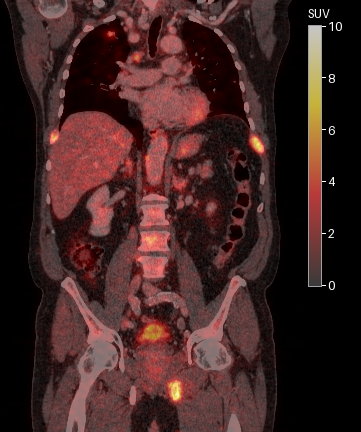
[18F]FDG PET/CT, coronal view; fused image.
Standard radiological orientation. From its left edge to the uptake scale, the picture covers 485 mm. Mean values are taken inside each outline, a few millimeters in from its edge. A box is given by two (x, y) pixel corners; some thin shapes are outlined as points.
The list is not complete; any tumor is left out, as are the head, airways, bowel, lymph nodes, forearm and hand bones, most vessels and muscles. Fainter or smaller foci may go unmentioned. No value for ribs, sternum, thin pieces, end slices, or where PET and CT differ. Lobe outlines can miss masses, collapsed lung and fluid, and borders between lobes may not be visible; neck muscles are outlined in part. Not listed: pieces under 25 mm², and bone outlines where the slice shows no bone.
The plane lies in the middle of the trunk.
[{"structure": "left adrenal gland", "location": "(172, 174)-(188, 190)"}, {"structure": "right adrenal gland", "location": "(119, 155)-(131, 175)"}, {"structure": "urinary bladder", "location": "(143, 325)-(165, 341)", "uptake": "peak SUV 6.5 in this picture"}, {"structure": "left kidney", "location": "(207, 204)-(213, 211)"}, {"structure": "right kidney", "location": "(87, 186)-(113, 235)", "uptake": "SUVmean 2.0"}, {"structure": "liver", "location": "(49, 111)-(131, 218)", "uptake": "SUVmean 2.4"}, {"structure": "left lower lobe", "location": "(216, 110)-(247, 122)"}, {"structure": "right lower lobe", "location": "(59, 91)-(126, 125) and (128, 122)-(141, 147)", "uptake": "SUVmean 0.5"}, {"structure": "right middle lobe", "location": "(65, 75)-(126, 104)", "uptake": "SUVmean 0.8"}, {"structure": "left upper lobe", "location": "(182, 21)-(243, 113)", "uptake": "SUVmean 0.7"}, {"structure": "right upper lobe", "location": "(69, 20)-(128, 78)", "uptake": "SUVmean 0.5"}, {"structure": "pancreas", "location": "(194, 159)-(212, 178)", "uptake": "SUVmean 1.8"}, {"structure": "stomach", "location": "(172, 133)-(204, 158)", "uptake": "SUVmean 2.5; in or next to it: peak SUV 5.0 in this picture"}, {"structure": "right thyroid lobe", "location": "(138, 13)-(147, 28)"}, {"structure": "myocardium", "location": "(179, 86)-(209, 125)", "uptake": "SUVmean 2.9"}, {"structure": "left atrium", "location": "(138, 83)-(182, 120)", "uptake": "SUVmean 1.9"}, {"structure": "right atrium", "location": "(144, 116)-(147, 120)"}, {"structure": "left ventricle", "location": "(179, 95)-(195, 119)", "uptake": "SUVmean 2.2"}, {"structure": "aorta", "location": "(144, 136)-(166, 184) and (160, 35)-(180, 53)", "uptake": "SUVmean 2.2"}, {"structure": "left iliac artery", "location": "outline (169, 291) (180, 296) (186, 308) (185, 315) (181, 312) (179, 306) (170, 300) (163, 299) (152, 303) (146, 302) (146, 299) (155, 296) (159, 292)", "uptake": "SUVmean 1.4"}, {"structure": "left external iliac artery", "location": "(184, 330)-(189, 335)"}, {"structure": "right iliac artery", "location": "(128, 294)-(139, 313) and (126, 321)-(133, 327)"}, {"structure": "left common iliac vein", "location": "(142, 281)-(157, 297)", "uptake": "SUVmean 1.8"}, {"structure": "left iliac vein", "location": "(177, 318)-(184, 328)"}, {"structure": "right common iliac vein", "location": "(130, 276)-(140, 292)", "uptake": "SUVmean 1.9"}, {"structure": "right iliac vein", "location": "(120, 317)-(126, 329)"}, {"structure": "inferior vena cava", "location": "(141, 116)-(156, 128)"}, {"structure": "portal and splenic vein", "location": "(188, 167)-(193, 175)"}, {"structure": "pulmonary artery", "location": "(122, 58)-(178, 85)", "uptake": "SUVmean 1.8"}, {"structure": "left gluteus medius", "location": "(238, 291)-(256, 342)", "uptake": "SUVmean 1.0"}, {"structure": "right gluteus medius", "location": "(51, 298)-(70, 348)", "uptake": "SUVmean 1.3"}, {"structure": "left gluteus minimus", "location": "(226, 300)-(242, 346)", "uptake": "SUVmean 0.9"}, {"structure": "right gluteus minimus", "location": "(68, 294)-(84, 343)", "uptake": "SUVmean 0.9"}, {"structure": "left iliopsoas", "location": "(179, 255)-(228, 328) and (219, 375)-(229, 393)", "uptake": "SUVmean 0.8"}, {"structure": "right iliopsoas", "location": "outline (132, 231) (135, 236) (135, 243) (133, 260) (129, 268) (125, 301) (117, 327) (110, 328) (106, 327) (91, 312) (81, 297) (80, 291) (87, 298) (99, 304) (104, 303) (108, 268) (116, 251)", "uptake": "SUVmean 0.9"}, {"structure": "left ilium and acetabulum", "location": "outline (237, 275) (245, 281) (245, 285) (238, 286) (231, 296) (219, 340) (207, 340) (196, 349) (192, 349) (190, 352) (191, 362) (188, 362) (188, 338) (194, 331) (205, 328) (213, 320) (227, 295) (230, 281)", "uptake": "SUVmean 1.7"}, {"structure": "left inferior pubic (ischiopubic) ramus", "location": "(171, 381)-(178, 400)", "uptake": "overlapped by the focus"}, {"structure": "right ilium and acetabulum", "location": "outline (66, 277) (72, 279) (79, 297) (93, 316) (101, 324) (114, 330) (117, 334) (121, 341) (123, 370) (119, 367) (119, 358) (108, 346) (104, 344) (90, 345) (87, 342) (89, 334) (87, 323) (73, 296) (61, 285)", "uptake": "SUVmean 1.6"}, {"structure": "right inferior pubic (ischiopubic) ramus and ischium", "location": "(129, 386)-(134, 403)"}, {"structure": "left clavicle", "location": "(198, 0)-(204, 2)"}, {"structure": "right clavicle", "location": "(93, 0)-(103, 7)"}, {"structure": "left femur", "location": "(194, 340)-(230, 370) and (226, 413)-(240, 431)", "uptake": "SUVmean 0.7"}, {"structure": "right femur", "location": "outline (96, 342) (111, 343) (117, 353) (116, 362) (111, 369) (105, 368) (101, 370) (90, 384) (84, 400) (83, 431) (66, 431) (71, 403) (80, 382) (77, 367) (79, 359) (87, 346)", "uptake": "SUVmean 0.9"}, {"structure": "right humerus", "location": "(38, 0)-(66, 18)", "uptake": "SUVmean 0.6"}, {"structure": "vertebrae (parts of five levels)", "location": "(143, 0)-(156, 8) and (143, 194)-(166, 199) and (140, 204)-(167, 224) and (139, 231)-(168, 250) and (139, 256)-(167, 276)", "uptake": "SUVmean 2.8 away from the focus"}, {"structure": "right ribs", "location": "(104, 15)-(114, 21) and (83, 26)-(92, 30) and (73, 39)-(79, 46) and (67, 56)-(70, 62) and (63, 69)-(68, 78) and (59, 89)-(64, 97) and (59, 104)-(62, 115) and (50, 131)-(56, 143) and (46, 161)-(49, 169) and (46, 194)-(49, 203)"}, {"structure": "left ribs", "location": "(188, 16)-(200, 23) and (214, 29)-(222, 35) and (227, 44)-(233, 52) and (235, 61)-(239, 68) and (240, 81)-(243, 91) and (244, 103)-(248, 112) and (248, 118)-(253, 130) and (257, 143)-(263, 151) and (260, 173)-(263, 184) and (257, 203)-(262, 211)"}]
A focus of increased uptake lies at the edge of the left inferior pubic (ischiopubic) ramus, at (167, 380)-(181, 400); peak SUV 8.1 in this picture. A focus of increased uptake lies at the edge of a left rib, at (251, 136)-(262, 151); peak SUV 7.1 in this picture. There is a focus of increased uptake in a right rib (peak SUV 6.1 in this picture), at (51, 133)-(56, 140). There is a focus of increased uptake in the chest, right of the midline (peak SUV 5.4 in this picture), at (133, 54)-(139, 60). Focal uptake in the spine, at (143, 235)-(156, 247): peak SUV 5.4 in this picture. There is a focus of increased uptake in the right lung field, in or next to the right upper lobe (peak SUV 4.3 in this picture), at (107, 31)-(112, 37).